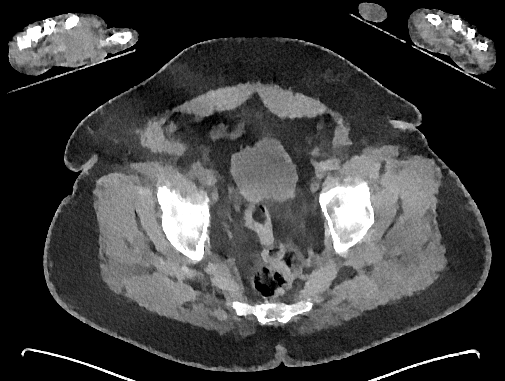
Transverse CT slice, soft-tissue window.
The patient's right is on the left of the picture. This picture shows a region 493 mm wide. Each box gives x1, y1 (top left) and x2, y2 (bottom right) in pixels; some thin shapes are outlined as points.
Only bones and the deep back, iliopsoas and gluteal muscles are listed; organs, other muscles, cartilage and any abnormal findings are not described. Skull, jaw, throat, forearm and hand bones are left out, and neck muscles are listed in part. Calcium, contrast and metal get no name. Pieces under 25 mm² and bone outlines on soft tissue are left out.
Pelvis.
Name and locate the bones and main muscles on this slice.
Anatomy:
- Left ilium and acetabulum: x1=320 y1=183 x2=373 y2=253
- Right ilium and acetabulum: x1=157 y1=188 x2=208 y2=260
- Sacrum: x1=234 y1=303 x2=311 y2=323
- Left gluteus maximus: x1=313 y1=244 x2=443 y2=325
- Right gluteus maximus: x1=100 y1=259 x2=230 y2=331
- Left gluteus medius: x1=359 y1=170 x2=433 y2=265
- Right gluteus medius: x1=94 y1=186 x2=153 y2=266
- Left gluteus minimus: x1=365 y1=181 x2=395 y2=242
- Right gluteus minimus: outline 140,187 149,192 156,222 175,254 159,251 140,225 136,212 136,192
- Left iliopsoas: x1=328 y1=150 x2=381 y2=183
- Right iliopsoas: x1=150 y1=167 x2=203 y2=203